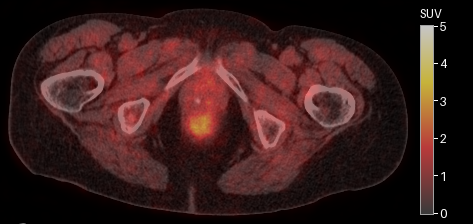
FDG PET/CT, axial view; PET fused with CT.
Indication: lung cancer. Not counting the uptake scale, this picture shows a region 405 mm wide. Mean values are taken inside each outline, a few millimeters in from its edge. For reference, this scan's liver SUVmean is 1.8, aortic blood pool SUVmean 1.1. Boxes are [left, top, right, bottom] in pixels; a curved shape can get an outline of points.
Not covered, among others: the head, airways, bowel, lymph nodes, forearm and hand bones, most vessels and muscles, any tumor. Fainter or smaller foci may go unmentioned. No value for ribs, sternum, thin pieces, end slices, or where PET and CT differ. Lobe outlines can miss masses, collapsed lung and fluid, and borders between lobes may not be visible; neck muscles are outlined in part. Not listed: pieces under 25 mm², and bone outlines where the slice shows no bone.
The slice passes through the pelvis.
Anatomy and uptake:
Left gluteus maximus: [222, 140, 316, 193]; SUVmean 0.7
Right gluteus maximus: [77, 126, 165, 187]; SUVmean 0.7
Left iliopsoas: [302, 69, 318, 85]
Right iliopsoas: [89, 52, 110, 71]; SUVmean 1.1
Left ischium: [253, 108, 284, 148]; SUVmean 0.9
Left pubic bone: outline 217,58 221,60 225,70 236,78 247,97 248,105 214,70 213,62
Right ischium: [117, 98, 148, 133]; SUVmean 1.1
Right pubic bone: outline 197,55 199,58 198,70 165,90 173,75 192,62
Left femur: [304, 84, 355, 127]; SUVmean 0.5
Right femur: [41, 69, 104, 112]; SUVmean 0.5